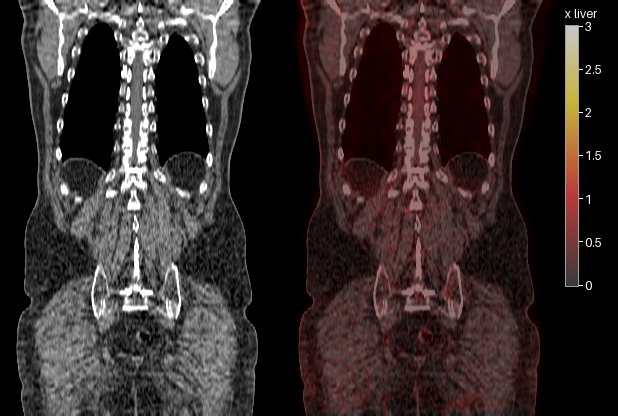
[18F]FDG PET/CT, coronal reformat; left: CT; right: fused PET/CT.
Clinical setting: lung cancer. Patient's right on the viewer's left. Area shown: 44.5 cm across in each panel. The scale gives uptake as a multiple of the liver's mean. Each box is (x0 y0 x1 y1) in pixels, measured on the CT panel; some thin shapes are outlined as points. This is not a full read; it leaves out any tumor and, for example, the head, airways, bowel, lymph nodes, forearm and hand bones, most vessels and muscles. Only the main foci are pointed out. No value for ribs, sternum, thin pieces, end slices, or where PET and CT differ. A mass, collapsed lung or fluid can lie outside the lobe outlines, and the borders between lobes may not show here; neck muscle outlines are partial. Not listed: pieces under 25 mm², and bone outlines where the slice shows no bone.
The plane lies in the back part of the trunk.
| Structure | Location | Uptake |
|---|---|---|
| left lower lobe | (156 38 207 165) | mean uptake 0.2 times the liver's |
| right lower lobe | (60 50 120 168) | mean uptake 0.2 times the liver's |
| right upper lobe | (83 25 115 55) | mean uptake 0.2 times the liver's |
| left deep back muscles | (140 185 181 287) and (143 0 163 37) | mean uptake 0.2 times the liver's |
| right deep back muscles | (90 200 132 287) and (117 0 136 30) | mean uptake 0.3 times the liver's |
| left gluteus maximus | (152 278 235 415) | mean uptake 0.2 times the liver's |
| right gluteus maximus | (37 275 115 415) | mean uptake 0.2 times the liver's |
| left ilium | (162 263 180 318) | mean uptake 0.3 times the liver's |
| right ilium | (91 266 108 315) | mean uptake 0.3 times the liver's |
| sacrum | (102 285 168 315) | mean uptake 0.2 times the liver's |
| left scapula | outline 224,0 233,0 233,2 227,12 222,13 215,25 215,68 213,77 209,77 208,63 214,40 213,25 208,18 200,18 197,13 202,13 203,16 214,16 215,13 219,12 and (182 9 193 18) | - |
| right scapula | outline 45,0 52,0 58,12 67,13 68,16 71,13 78,13 79,9 84,9 85,6 87,9 86,15 84,12 79,12 74,18 63,19 63,43 60,50 63,63 61,74 58,74 60,22 | - |
| vertebrae (parts of 16 levels) | (138 3 141 12) and (136 19 143 30) and (119 19 125 27) and (158 22 163 27) and (132 31 148 40) and (121 38 159 55) and (127 53 134 65) and (143 53 150 65) and (143 69 145 80) and (127 72 131 80) and (126 88 129 99) and (143 88 145 99) and (125 103 129 115) and (142 103 147 118) and (123 119 131 140) and (140 119 148 140) and (122 138 131 155) and (137 141 148 162) and (119 156 146 187) and (121 181 124 193) and (143 181 146 190) and (107 191 115 196) and (127 191 139 209) and (132 216 137 230) and (134 238 138 252) and (134 253 138 271) and (133 272 139 277) | mean uptake 0.4 times the liver's |
| right ribs | (89 13 119 24) and (78 28 86 37) and (115 34 121 40) and (72 47 79 55) and (120 50 125 62) and (121 66 126 77) and (68 69 74 80) and (120 84 125 93) and (62 94 66 105) and (120 106 123 112) and (57 119 62 130) and (115 125 120 127) and (114 144 118 149) and (56 147 60 159) and (106 169 114 180) and (61 185 66 196) and (75 197 79 202) | - |
| left ribs | (169 19 186 24) and (185 34 198 43) and (159 38 167 43) and (153 50 158 62) and (195 53 203 65) and (148 66 153 80) and (199 75 205 87) and (148 88 153 96) and (203 97 207 108) and (149 100 153 112) and (149 119 155 130) and (206 125 211 137) and (151 144 156 152) and (207 153 211 165) and (154 169 164 180) and (200 181 206 193) and (179 191 189 199) | - |